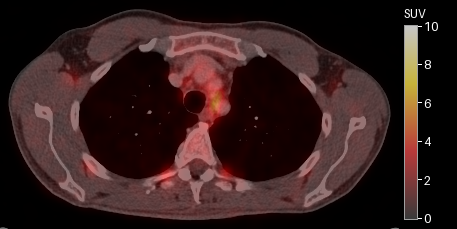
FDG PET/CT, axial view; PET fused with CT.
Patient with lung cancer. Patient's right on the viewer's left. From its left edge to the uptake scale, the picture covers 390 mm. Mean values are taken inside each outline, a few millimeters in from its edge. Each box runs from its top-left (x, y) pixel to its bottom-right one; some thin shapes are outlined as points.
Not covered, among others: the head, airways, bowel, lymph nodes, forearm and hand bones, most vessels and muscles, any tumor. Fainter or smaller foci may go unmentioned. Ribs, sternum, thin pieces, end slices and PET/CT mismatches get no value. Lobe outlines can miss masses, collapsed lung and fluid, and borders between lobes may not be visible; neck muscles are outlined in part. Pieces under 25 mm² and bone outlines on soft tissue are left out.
Chest.
| Structure | Location | Uptake |
|---|---|---|
| left lower lobe | (249, 177) to (265, 179) | - |
| left upper lobe | (210, 58) to (321, 177) | SUVmean 0.6 |
| right upper lobe | (80, 54) to (196, 177) | SUVmean 0.6 |
| left deep back muscles | (202, 185) to (233, 204) | SUVmean 1.0 |
| right deep back muscles | (157, 183) to (192, 204) | SUVmean 1.1 |
| left scapula | outline (362, 116) (365, 119) (364, 126) (351, 133) (345, 154) (325, 180) (325, 188) (329, 193) (306, 205) (306, 196) (320, 184) (342, 155) (350, 120) | SUVmean 0.9 |
| right scapula | outline (35, 104) (48, 107) (51, 111) (52, 146) (73, 181) (82, 189) (83, 199) (61, 186) (67, 177) (66, 171) (50, 146) (49, 123) (35, 113) | SUVmean 1.0 |
| sternum | (170, 31) to (240, 56) | - |
| vertebrae (parts of two levels) | (180, 123) to (213, 164) and (179, 169) to (190, 177) and (202, 169) to (212, 177) and (203, 177) to (210, 181) and (189, 182) to (202, 201) and (162, 182) to (170, 185) and (217, 182) to (230, 190) | SUVmean 2.3 |
| right ribs | (91, 63) to (110, 82) and (71, 103) to (78, 130) and (83, 154) to (108, 177) and (143, 156) to (180, 191) | - |
| left ribs | (299, 74) to (315, 93) and (322, 114) to (330, 136) and (299, 152) to (318, 176) and (213, 161) to (227, 178) and (234, 179) to (253, 190) | - |
Focal uptake in the chest, left of the midline, at (209, 90) to (221, 113): peak SUV 5.7 in this picture.